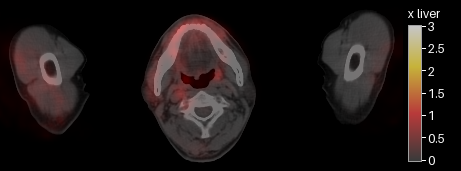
PET/CT with FDG, axial slice; PET fused with CT.
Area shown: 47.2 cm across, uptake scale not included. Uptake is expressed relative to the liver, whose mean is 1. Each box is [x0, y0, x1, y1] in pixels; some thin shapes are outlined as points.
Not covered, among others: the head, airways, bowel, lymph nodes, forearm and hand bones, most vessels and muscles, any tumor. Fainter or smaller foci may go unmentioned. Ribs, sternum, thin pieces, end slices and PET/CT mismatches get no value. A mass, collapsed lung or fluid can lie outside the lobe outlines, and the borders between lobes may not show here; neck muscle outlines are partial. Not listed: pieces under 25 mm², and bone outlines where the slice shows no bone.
Level of the upper cervical spine.
On this slice:
- Left humerus: [344, 44, 364, 80]; mean uptake 0.0 times the liver's
- Right humerus: [40, 52, 61, 84]; mean uptake 0.2 times the liver's
- Cervical vertebra: [180, 92, 228, 137]; mean uptake 0.1 times the liver's